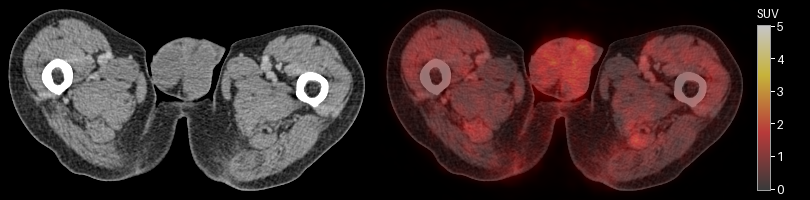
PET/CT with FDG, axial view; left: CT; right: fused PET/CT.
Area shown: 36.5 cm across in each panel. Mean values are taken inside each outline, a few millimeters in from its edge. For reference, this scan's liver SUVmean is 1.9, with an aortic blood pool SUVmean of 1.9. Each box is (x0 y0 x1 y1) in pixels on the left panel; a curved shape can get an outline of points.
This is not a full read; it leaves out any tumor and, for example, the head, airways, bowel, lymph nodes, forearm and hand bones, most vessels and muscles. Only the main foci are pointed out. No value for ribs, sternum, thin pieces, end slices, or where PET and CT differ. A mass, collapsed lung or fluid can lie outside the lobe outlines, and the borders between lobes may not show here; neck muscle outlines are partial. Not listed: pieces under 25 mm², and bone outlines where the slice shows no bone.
Level of the upper thighs, below the pelvic bones.
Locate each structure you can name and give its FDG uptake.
| Structure | Location | Uptake |
|---|---|---|
| left gluteus maximus | (235 117 320 177) | mean SUV 0.7 |
| right gluteus maximus | outline 58,113 91,141 110,147 117,157 112,162 98,162 84,156 51,123 53,115 | mean SUV 0.7 |
| left femur | (296 72 328 107) | mean SUV 0.6 |
| right femur | (42 59 72 94) | mean SUV 0.6 |